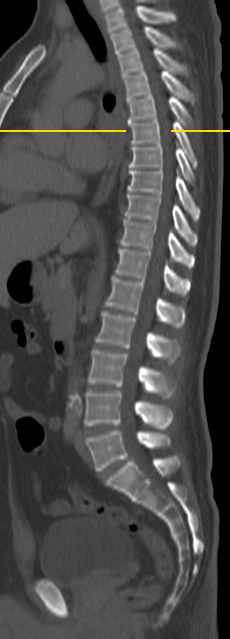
Sagittal CT along the spine; the yellow line, broken over the vertebra, marks the level of the next picture.
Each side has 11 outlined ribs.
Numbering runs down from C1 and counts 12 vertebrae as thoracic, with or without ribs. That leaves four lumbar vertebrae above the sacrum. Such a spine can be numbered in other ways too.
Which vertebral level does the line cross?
The slice is at T6.
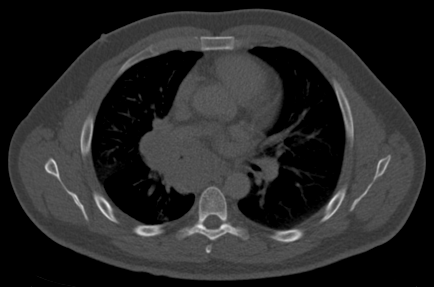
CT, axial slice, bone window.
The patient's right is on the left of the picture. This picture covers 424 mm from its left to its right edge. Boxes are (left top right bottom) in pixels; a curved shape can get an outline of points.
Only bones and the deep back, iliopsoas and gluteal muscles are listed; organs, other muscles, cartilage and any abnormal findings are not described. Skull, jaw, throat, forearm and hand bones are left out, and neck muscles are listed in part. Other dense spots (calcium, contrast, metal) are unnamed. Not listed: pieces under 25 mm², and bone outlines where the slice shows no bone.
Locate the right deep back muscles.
At (165 235 205 257).
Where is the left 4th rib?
Outline 334,81 341,89 352,117 352,146 349,137 346,136 345,120.
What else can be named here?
Sternum: (199 36 235 49)
Left scapula: outline 388,155 390,158 383,173 375,179 366,193 351,208 355,199 373,179 379,160
Right 3rd rib: (117 52 144 74)
T6 vertebra: outline 211,186 218,187 224,195 227,214 225,220 216,214 208,214 202,225 206,229 218,229 223,223 232,228 238,226 247,231 247,239 231,233 209,239 198,231 182,239 177,237 180,229 193,226 199,220 200,197
Right 6th rib: (135 226 162 236)
Left 5th rib: (320 187 345 222)
Right 4th rib: (80 117 91 156)
Part of T5: (206 243 211 251)
Left deep back muscles: (216 237 262 259)
Right scapula: outline 49,158 55,161 61,181 77,196 87,218 58,179 46,171 45,164
Left 6th rib: (271 231 301 240)
Right 5th rib: (94 194 118 222)